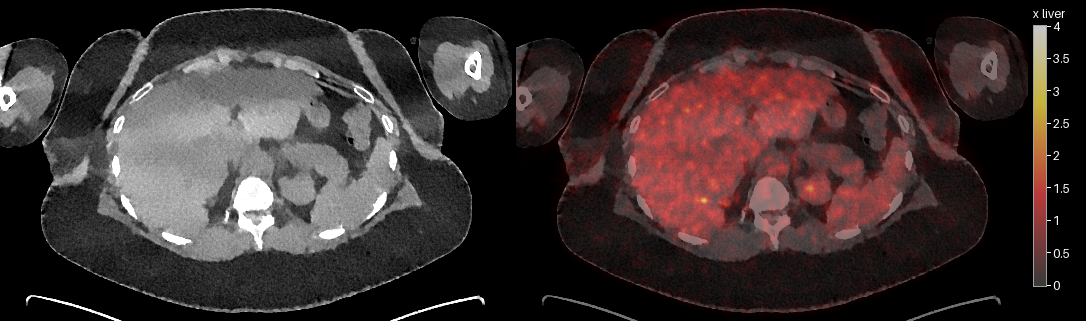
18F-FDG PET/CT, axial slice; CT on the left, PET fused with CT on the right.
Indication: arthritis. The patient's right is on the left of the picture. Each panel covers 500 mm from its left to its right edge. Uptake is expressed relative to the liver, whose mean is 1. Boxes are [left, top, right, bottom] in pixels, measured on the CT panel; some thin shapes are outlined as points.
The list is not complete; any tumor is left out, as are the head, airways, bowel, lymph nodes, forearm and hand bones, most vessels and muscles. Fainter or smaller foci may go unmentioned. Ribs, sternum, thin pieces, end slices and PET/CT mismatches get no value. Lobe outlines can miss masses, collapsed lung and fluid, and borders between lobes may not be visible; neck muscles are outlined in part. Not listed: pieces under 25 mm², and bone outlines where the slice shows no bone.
Abdominal level.
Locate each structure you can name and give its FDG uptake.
[{"structure": "right adrenal", "location": "[227, 163, 237, 173]"}, {"structure": "left kidney", "location": "[278, 172, 317, 203]", "uptake": "about 1.1 x liver"}, {"structure": "liver", "location": "[118, 69, 318, 234]", "uptake": "mean uptake on this slice 1.0 times the whole liver's mean away from the focus"}, {"structure": "pancreas", "location": "[288, 141, 349, 183]", "uptake": "about 0.6 x liver"}, {"structure": "spleen", "location": "[312, 141, 387, 226]", "uptake": "about 0.8 x liver"}, {"structure": "stomach with its contents", "location": "[304, 97, 329, 127]", "uptake": "about 0.5 x liver"}, {"structure": "aorta", "location": "[250, 154, 272, 173]", "uptake": "about 0.8 x liver"}, {"structure": "IVC", "location": "[226, 146, 246, 162]"}, {"structure": "portal or splenic vein", "location": "outline 241,115 257,120 254,130 237,129 230,132 231,139 214,139 213,137 209,139 212,134 228,136 228,129 240,127 242,123 239,117"}, {"structure": "left paraspinal muscles", "location": "[264, 226, 314, 251]", "uptake": "about 0.2 x liver"}, {"structure": "right paraspinal muscles", "location": "[194, 227, 253, 257]", "uptake": "about 0.2 x liver"}, {"structure": "left humerus", "location": "[465, 49, 481, 79]", "uptake": "about 0.2 x liver"}, {"structure": "right humerus", "location": "[0, 85, 14, 108]", "uptake": "about 0.3 x liver"}, {"structure": "vertebrae (parts of two levels)", "location": "[233, 178, 274, 223] and outline 270,220 272,221 271,225 267,226 261,234 263,248 260,249 256,248 255,237 249,230 239,226 239,224 258,226", "uptake": "about 0.6 x liver"}, {"structure": "right ribs", "location": "[132, 84, 151, 101] and [114, 116, 123, 132] and [112, 156, 119, 175] and [121, 196, 137, 218] and [163, 233, 191, 243]"}, {"structure": "left ribs", "location": "[355, 87, 373, 103] and [381, 116, 391, 132] and [391, 152, 396, 169] and [366, 193, 385, 218] and [318, 228, 342, 238]"}]
Focal uptake over the liver, at [184, 198, 190, 202]: up to 3.3 x liver.